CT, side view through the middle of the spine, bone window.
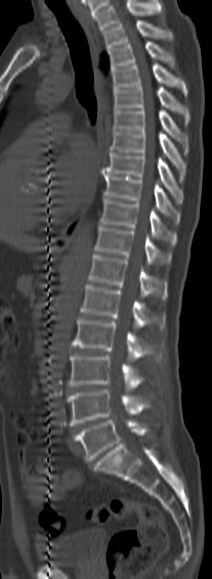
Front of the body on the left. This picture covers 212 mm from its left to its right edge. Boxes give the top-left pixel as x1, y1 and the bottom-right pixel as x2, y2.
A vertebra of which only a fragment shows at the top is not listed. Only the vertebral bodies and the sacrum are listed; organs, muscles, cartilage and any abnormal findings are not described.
The vertebral bodies shown are:
- C7: x1=89 y1=0 x2=100 y2=10 (only partly shown)
- T1: x1=98 y1=10 x2=116 y2=26
- T2: x1=104 y1=27 x2=126 y2=44
- T3: x1=109 y1=48 x2=133 y2=65
- T4: x1=112 y1=68 x2=139 y2=87
- T5: x1=114 y1=90 x2=142 y2=107
- T6: x1=114 y1=111 x2=144 y2=128
- T7: x1=112 y1=132 x2=145 y2=152
- T8: x1=109 y1=156 x2=144 y2=176
- T9: x1=106 y1=177 x2=141 y2=200
- T10: x1=104 y1=201 x2=138 y2=226
- T11: x1=96 y1=228 x2=133 y2=254
- T12: x1=90 y1=255 x2=125 y2=284
- L1: x1=83 y1=285 x2=119 y2=314
- L2: x1=75 y1=321 x2=113 y2=347
- L3: x1=70 y1=357 x2=108 y2=383
- L4: x1=71 y1=390 x2=108 y2=422
- L5: x1=80 y1=422 x2=118 y2=458
- Sacrum and coccyx: x1=93 y1=441 x2=191 y2=569